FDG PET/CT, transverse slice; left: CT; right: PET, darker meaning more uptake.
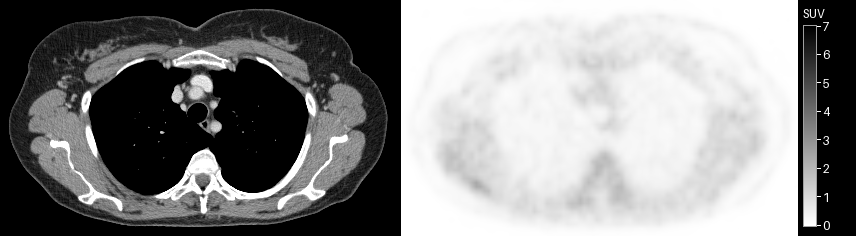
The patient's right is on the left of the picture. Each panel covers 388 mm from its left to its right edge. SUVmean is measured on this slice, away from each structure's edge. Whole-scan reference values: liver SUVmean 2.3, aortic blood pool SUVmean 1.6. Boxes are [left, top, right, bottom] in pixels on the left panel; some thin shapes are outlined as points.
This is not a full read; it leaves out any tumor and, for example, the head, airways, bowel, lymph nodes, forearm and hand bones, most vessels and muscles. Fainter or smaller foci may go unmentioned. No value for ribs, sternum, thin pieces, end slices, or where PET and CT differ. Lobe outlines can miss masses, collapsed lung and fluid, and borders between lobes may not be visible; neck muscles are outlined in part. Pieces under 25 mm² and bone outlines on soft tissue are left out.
Thoracic level.
The left upper lobe is at [211, 59, 307, 192], SUVmean 0.3, well below the liver. The right upper lobe is at [89, 61, 211, 194], SUVmean 0.3, well below the liver. The left deep back muscles are at [208, 193, 231, 211], SUVmean 1.4. Right deep back muscles [171, 193, 199, 211]: SUVmean 1.4. Left scapula at outline 342,135 346,136 346,140 332,147 330,161 313,181 313,187 323,193 314,199 297,195 279,207 281,198 300,191 308,184 329,157 330,139. The right scapula is at outline 52,140 67,142 74,169 97,191 118,199 121,208 107,198 98,198 91,203 82,201 79,197 86,194 89,187 71,167 66,150 53,147 50,144. The sternum is at [175, 50, 224, 66]. Vertebrae (parts of two levels): [188, 150, 217, 169] and outline 192,175 201,192 208,188 211,183 209,175 213,175 219,186 233,195 233,200 214,189 207,194 188,191 179,198 172,198 177,190 188,183 and [201, 198, 205, 212]. Right ribs: [118, 58, 143, 72] and [81, 92, 90, 111] and [86, 125, 94, 154] and [157, 170, 189, 197]. The left ribs are at [257, 56, 280, 74] and [306, 93, 314, 114] and outline 309,133 310,141 302,163 293,177 273,194 239,198 218,181 219,171 228,185 241,192 263,193 274,189 291,174.